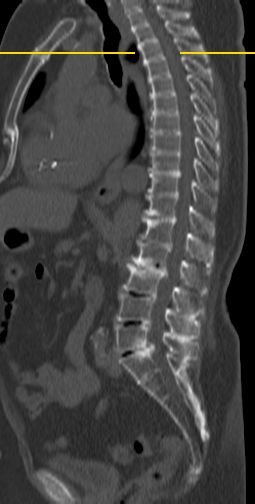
Sagittal CT along the spine; the yellow line, broken over the vertebra, marks the level of the next picture.
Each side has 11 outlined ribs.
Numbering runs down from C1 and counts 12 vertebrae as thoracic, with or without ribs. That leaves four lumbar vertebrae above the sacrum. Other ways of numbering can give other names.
The line crosses the T3 vertebral body.
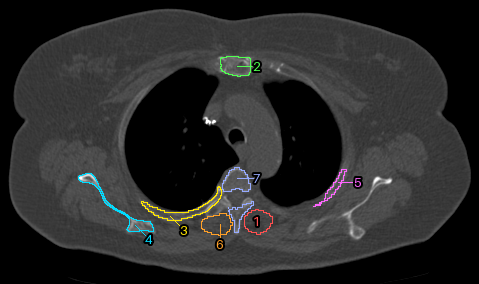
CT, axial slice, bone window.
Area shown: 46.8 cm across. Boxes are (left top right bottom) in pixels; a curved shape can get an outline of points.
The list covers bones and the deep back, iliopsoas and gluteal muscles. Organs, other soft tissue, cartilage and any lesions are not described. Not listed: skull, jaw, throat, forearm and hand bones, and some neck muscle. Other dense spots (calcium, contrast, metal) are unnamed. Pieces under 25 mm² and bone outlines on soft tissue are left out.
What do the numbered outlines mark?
1: left deep back muscles
2: sternum
3: right 4th rib
4: right scapula
5: left 3rd rib
6: right deep back muscles
7: T3 vertebra
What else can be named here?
Part of T4: (206 197 230 216) and (242 198 251 203)
Left 2nd rib: (299 73 323 95)
Right 3rd rib: outline 145,89 147,89 143,97 130,113 124,129 123,149 121,151 119,149 119,130 122,119 134,98
Left scapula: outline 376,176 390,178 391,182 376,187 353,212 353,221 364,231 360,237 354,238 348,233 348,225 343,218 332,216 308,231 312,222 327,215 340,215 360,203